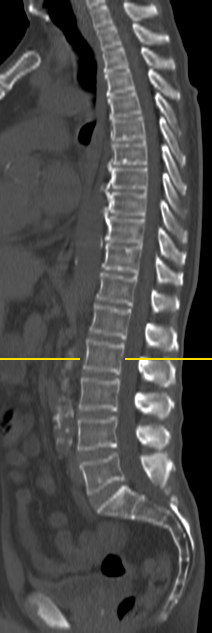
The yellow line on this side view shows where the following axial slice lies.
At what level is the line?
The slice is at L2.
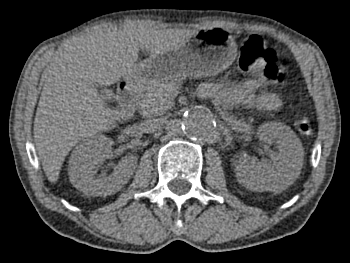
CT, axial slice, soft-tissue window.
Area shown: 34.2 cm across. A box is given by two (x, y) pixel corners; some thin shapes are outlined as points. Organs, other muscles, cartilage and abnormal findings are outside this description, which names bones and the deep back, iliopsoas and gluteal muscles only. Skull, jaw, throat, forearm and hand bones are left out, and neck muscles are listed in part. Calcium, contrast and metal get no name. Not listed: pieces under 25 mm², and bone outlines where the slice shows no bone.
[{"structure": "L2 vertebra", "location": "outline (172, 141) (199, 145) (202, 156) (200, 186) (222, 201) (208, 198) (203, 203) (197, 197) (188, 197) (178, 211) (177, 202) (171, 197) (152, 201) (148, 195) (135, 195) (157, 186) (160, 181) (158, 151)"}, {"structure": "left 11th rib", "location": "(312, 144)-(319, 166)"}, {"structure": "left 12th rib", "location": "(283, 195)-(297, 206)"}, {"structure": "right 11th rib", "location": "(26, 141)-(37, 166)"}, {"structure": "right 12th rib", "location": "(61, 199)-(77, 209)"}, {"structure": "left deep back muscles", "location": "(185, 202)-(259, 240)"}, {"structure": "right deep back muscles", "location": "(95, 201)-(173, 241)"}, {"structure": "left psoas", "location": "(206, 150)-(224, 187)"}, {"structure": "right psoas", "location": "(134, 153)-(151, 186)"}]